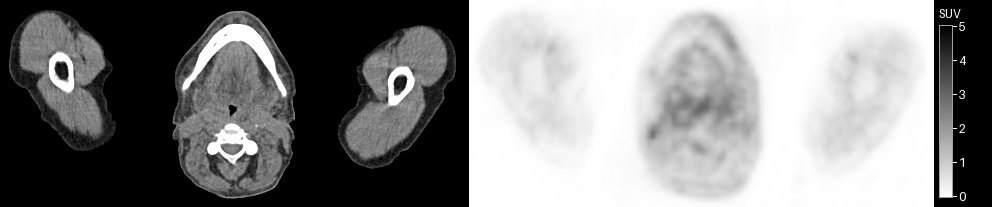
18F-FDG PET/CT, axial view; CT on the left, PET in inverted gray scale on the right.
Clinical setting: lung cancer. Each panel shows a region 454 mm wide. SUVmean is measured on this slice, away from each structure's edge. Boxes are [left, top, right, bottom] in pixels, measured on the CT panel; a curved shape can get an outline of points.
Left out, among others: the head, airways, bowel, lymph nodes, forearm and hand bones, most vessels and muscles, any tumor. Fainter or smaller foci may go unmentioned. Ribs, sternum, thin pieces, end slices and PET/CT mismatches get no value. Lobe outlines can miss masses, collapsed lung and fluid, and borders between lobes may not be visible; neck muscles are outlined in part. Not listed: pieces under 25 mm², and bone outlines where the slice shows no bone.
Level of the upper cervical spine.
Structures:
Left humerus: [388, 65, 414, 104]; SUVmean about 0.4
Right humerus: [49, 51, 73, 91]; SUVmean about 0.4
Cervical vertebrae (parts of two levels): [225, 123, 238, 129] and [206, 130, 256, 162]